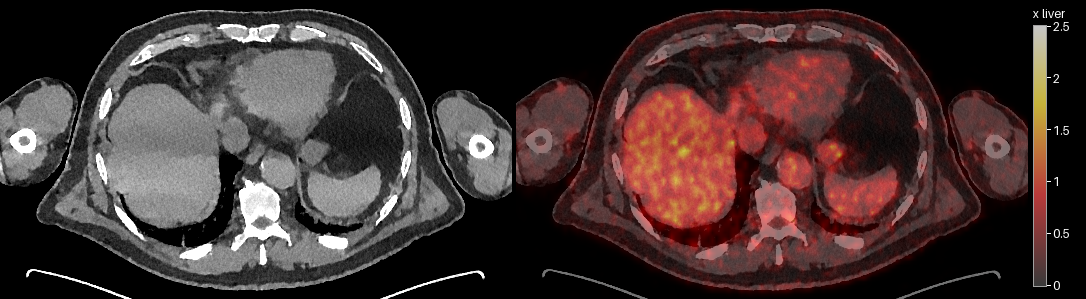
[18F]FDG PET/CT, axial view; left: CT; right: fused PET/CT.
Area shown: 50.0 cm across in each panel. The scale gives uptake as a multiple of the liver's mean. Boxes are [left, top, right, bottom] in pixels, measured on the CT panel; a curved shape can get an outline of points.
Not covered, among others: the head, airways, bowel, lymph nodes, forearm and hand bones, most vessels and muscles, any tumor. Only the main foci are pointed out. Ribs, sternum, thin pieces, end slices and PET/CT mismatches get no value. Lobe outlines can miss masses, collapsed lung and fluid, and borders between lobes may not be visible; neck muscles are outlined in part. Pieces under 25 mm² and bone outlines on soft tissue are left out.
Lower chest and upper abdomen.
On this slice:
Liver: [106, 82, 232, 227]; mean uptake on this slice 1.0 times the whole liver's mean
Left lower lobe: outline 298,203 316,222 340,226 341,231 318,233 305,227 295,216 295,206
Right lower lobe: outline 230,154 240,160 241,165 231,179 229,219 214,238 198,245 170,245 153,238 141,227 140,223 155,229 189,228 209,219 221,202 224,190 221,159; mean uptake 0.4 times the liver's
Spleen: [307, 166, 383, 218]; mean uptake 0.7 times the liver's
Stomach: [299, 137, 334, 165]; mean uptake 0.9 times the liver's
Myocardium: [274, 55, 334, 136]; mean uptake 0.4 times the liver's
Right ventricle: [232, 51, 320, 117]; mean uptake 0.6 times the liver's
Aorta: [261, 157, 295, 187]; mean uptake 0.8 times the liver's
Inferior vena cava: [219, 117, 248, 152]; mean uptake 0.7 times the liver's
Left deep back muscles: [268, 238, 327, 265]; mean uptake 0.3 times the liver's
Right deep back muscles: [201, 241, 257, 270]; mean uptake 0.2 times the liver's
Left humerus: [470, 134, 493, 158]; mean uptake 0.2 times the liver's
Right humerus: [9, 128, 36, 153]; mean uptake 0.2 times the liver's
Sternum: [241, 28, 265, 41]
Vertebrae (parts of two levels): [238, 185, 280, 222] and outline 276,225 283,231 283,235 270,235 264,241 257,236 247,236 233,250 233,242 244,229 255,228 264,231 and [259, 249, 266, 264]; mean uptake 0.6 times the liver's
Right ribs: [131, 46, 150, 65] and [100, 89, 110, 119] and [97, 154, 106, 182] and [115, 208, 143, 239] and [180, 244, 215, 259]
Left ribs: [352, 43, 382, 71] and [400, 98, 410, 128] and [401, 151, 410, 177] and [375, 195, 396, 225] and [316, 235, 347, 248]